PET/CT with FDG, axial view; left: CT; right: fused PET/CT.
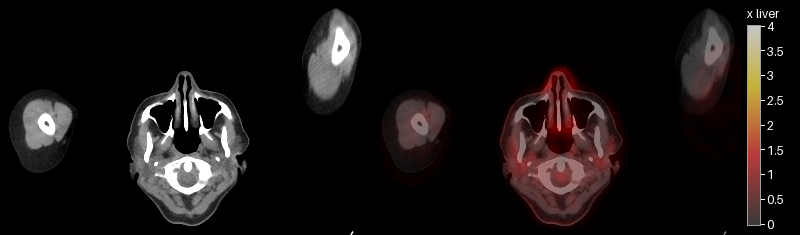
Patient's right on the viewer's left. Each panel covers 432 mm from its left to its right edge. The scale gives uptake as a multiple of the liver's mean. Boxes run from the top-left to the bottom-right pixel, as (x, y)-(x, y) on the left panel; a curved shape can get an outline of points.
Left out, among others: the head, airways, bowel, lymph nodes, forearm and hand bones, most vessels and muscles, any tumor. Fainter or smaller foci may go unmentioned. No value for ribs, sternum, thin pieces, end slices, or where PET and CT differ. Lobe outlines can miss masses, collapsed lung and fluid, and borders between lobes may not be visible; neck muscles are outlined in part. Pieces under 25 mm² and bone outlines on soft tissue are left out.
Level of the upper cervical spine.
[{"structure": "left humerus", "location": "(332, 27)-(349, 62)"}, {"structure": "right humerus", "location": "(38, 112)-(54, 133)"}, {"structure": "cervical vertebrae (parts of two levels)", "location": "outline (186, 157) (205, 162) (210, 172) (206, 179) (202, 179) (200, 175) (204, 169) (190, 160) (181, 162) (171, 170) (177, 183) (183, 188) (190, 188) (197, 183) (203, 184) (201, 188) (190, 193) (176, 189) (164, 176) (156, 175) (163, 175) (166, 165) and (184, 162)-(190, 170)"}]